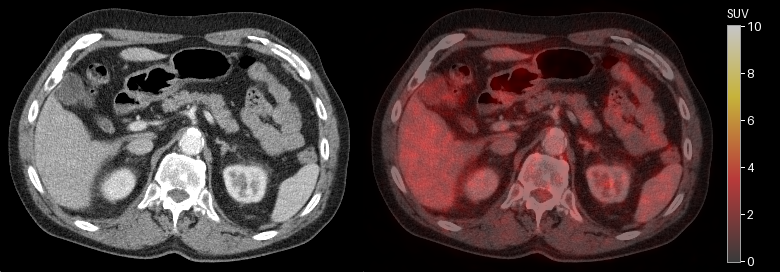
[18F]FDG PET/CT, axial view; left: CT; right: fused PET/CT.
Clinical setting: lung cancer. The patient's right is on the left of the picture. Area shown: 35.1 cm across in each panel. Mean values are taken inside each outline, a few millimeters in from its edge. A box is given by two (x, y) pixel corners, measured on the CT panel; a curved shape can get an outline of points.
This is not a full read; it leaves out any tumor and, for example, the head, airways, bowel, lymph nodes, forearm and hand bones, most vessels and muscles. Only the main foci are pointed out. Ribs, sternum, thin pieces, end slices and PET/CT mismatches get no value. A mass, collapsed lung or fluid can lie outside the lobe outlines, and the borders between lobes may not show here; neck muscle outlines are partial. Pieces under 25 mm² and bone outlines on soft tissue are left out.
Abdominal level.
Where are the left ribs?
At (301, 71)-(309, 79) and (316, 100)-(326, 119) and (321, 140)-(328, 159) and (200, 192)-(218, 220) and (301, 195)-(318, 216) and (253, 232)-(275, 239).
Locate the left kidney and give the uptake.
At (224, 164)-(266, 202); SUVmean 2.1, below the liver.
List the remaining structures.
Right ribs: (44, 63)-(63, 90) and (29, 101)-(37, 122) and (29, 167)-(43, 193) and (138, 185)-(157, 208) and (76, 221)-(98, 230)
Inferior vena cava: (127, 137)-(152, 154); SUVmean 1.6, below the liver
Right deep back muscles: (105, 212)-(169, 243); SUVmean 1.1
Left adrenal gland: (215, 138)-(235, 154)
Left deep back muscles: (181, 215)-(246, 251); SUVmean 1.1
Right kidney: (102, 169)-(134, 199); SUVmean 2.1, below the liver
Aorta: (179, 132)-(203, 154); SUVmean 1.9, below the liver
Pancreas: outline (181, 91) (220, 95) (226, 110) (237, 123) (237, 130) (232, 133) (222, 130) (205, 103) (184, 103) (174, 110) (164, 110) (164, 101); SUVmean 1.7, below the liver
Gallbladder: (53, 72)-(84, 105) and (93, 115)-(108, 126); SUVmean 2.3, similar to the liver
Liver: (35, 92)-(155, 210) and (119, 47)-(166, 60); SUVmean 2.6
Portal and splenic vein: (127, 121)-(145, 131) and (204, 111)-(214, 125)
Vertebra: (156, 154)-(205, 223); SUVmean 1.6
Spleen: (270, 164)-(318, 222); SUVmean 2.1, below the liver
Stomach: (122, 46)-(234, 105); SUVmean 1.2, below the liver